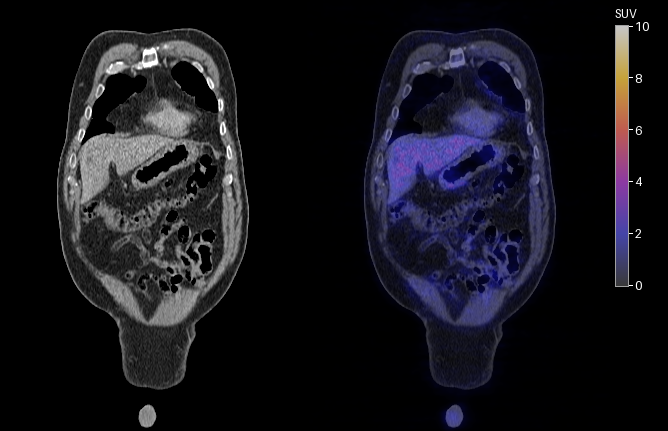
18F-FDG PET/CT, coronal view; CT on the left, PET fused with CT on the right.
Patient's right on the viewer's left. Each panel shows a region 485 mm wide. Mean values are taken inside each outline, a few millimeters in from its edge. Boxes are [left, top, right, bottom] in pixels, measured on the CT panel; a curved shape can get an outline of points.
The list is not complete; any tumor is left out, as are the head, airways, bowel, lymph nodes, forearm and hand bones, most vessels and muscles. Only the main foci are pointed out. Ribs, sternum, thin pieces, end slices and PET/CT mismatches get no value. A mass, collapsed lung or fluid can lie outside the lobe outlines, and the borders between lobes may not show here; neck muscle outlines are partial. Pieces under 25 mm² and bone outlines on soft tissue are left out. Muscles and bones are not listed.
The plane lies in the front part of the trunk.
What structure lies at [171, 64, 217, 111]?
Left upper lobe, SUVmean 0.4.
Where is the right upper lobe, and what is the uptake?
At [100, 75, 143, 98]; SUVmean 0.2.
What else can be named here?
Stomach: [131, 142, 198, 188]; SUVmean 1.2
Right ventricle: [149, 99, 190, 136]; SUVmean 1.4
Right middle lobe: outline 130,92 126,98 113,106 104,116 105,121 112,127 114,132 99,132 84,140 85,133 94,119 92,112 96,101 106,97 122,96; SUVmean 0.2
Liver: [79, 135, 175, 203]; SUVmean 2.2